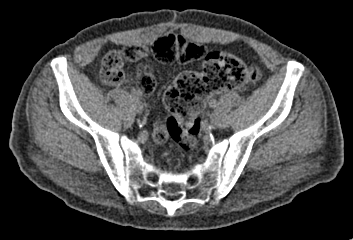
Transverse CT slice, soft-tissue window.
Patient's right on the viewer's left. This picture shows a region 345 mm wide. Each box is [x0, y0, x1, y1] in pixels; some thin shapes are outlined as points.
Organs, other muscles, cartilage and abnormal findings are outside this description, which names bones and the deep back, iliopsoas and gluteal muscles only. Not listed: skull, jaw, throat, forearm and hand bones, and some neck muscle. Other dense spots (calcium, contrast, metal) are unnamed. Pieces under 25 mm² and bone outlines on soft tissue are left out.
Pelvic level.
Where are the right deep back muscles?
At [142, 201, 164, 212].
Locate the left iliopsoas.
At [214, 68, 286, 130].
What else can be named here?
Left ilium: outline 290,61 303,65 303,72 293,88 289,110 283,120 253,141 235,183 226,195 217,198 220,170 230,146 227,142 237,131 255,124 270,109 287,81
Right gluteus minimus: outline 46,76 53,79 59,106 87,134 87,138 54,120 43,95
Left gluteus medius: [251, 90, 321, 167]
Right gluteus maximus: outline 34,153 42,154 79,175 109,185 118,196 118,206 105,206 66,189 43,174 34,163
Left deep back muscles: [187, 205, 195, 212]
Sacrum: [122, 139, 227, 214]
Right ilium: outline 56,58 65,59 67,77 82,109 102,127 118,134 127,197 111,181 93,136 74,123 60,106 59,84 51,66
Left gluteus minimus: outline 302,76 309,89 298,117 286,129 264,138 268,130 284,120 293,101 294,88
Left gluteus maximus: outline 304,161 315,165 315,169 292,186 246,206 225,207 228,199 253,179
Right gluteus medius: [30, 96, 99, 169]
Right iliopsoas: [71, 73, 135, 129]